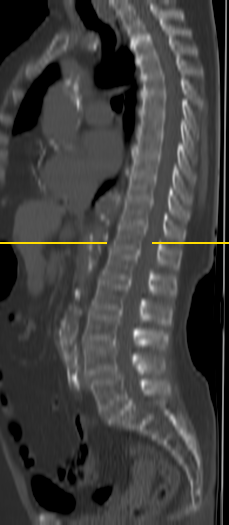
Sagittal CT along the spine; the yellow line, broken over the vertebra, marks the level of the next picture.
The slice is at T12.
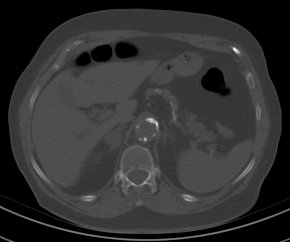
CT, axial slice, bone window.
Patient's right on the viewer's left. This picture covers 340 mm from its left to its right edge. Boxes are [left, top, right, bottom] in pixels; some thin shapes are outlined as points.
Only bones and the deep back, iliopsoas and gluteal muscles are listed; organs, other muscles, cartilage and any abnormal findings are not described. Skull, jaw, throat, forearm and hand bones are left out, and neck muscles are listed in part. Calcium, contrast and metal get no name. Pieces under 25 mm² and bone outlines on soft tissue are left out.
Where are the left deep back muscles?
At [145, 188, 188, 213].
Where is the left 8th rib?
At [246, 74, 254, 86].
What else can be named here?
Right deep back muscles: [80, 191, 133, 215]
T12 vertebra: [120, 146, 155, 194]
Left 11th rib: [181, 195, 196, 200]
Right 11th rib: [80, 196, 95, 200]
Left 10th rib: [235, 159, 254, 182]
Right 10th rib: [31, 159, 49, 183]
Right 12th rib: [115, 173, 119, 181]
Right 9th rib: [29, 87, 38, 108]
Left 9th rib: [256, 105, 260, 120]